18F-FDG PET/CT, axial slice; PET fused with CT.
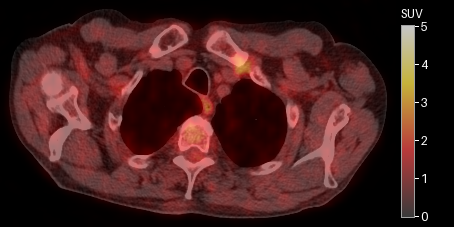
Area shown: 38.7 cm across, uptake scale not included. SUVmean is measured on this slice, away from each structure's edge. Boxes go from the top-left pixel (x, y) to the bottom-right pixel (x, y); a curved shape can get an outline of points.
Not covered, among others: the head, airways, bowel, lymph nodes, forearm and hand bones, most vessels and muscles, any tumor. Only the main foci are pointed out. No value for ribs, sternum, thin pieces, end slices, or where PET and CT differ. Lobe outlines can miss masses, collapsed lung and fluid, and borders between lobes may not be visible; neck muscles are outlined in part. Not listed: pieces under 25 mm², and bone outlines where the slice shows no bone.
The slice passes through the chest.
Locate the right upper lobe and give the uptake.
At (121, 71) to (200, 153); SUVmean about 0.6.
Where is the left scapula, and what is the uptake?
Outline (341, 104) (350, 109) (350, 114) (334, 137) (330, 171) (336, 185) (327, 186) (323, 159) (319, 156) (301, 159) (320, 143) (331, 112); SUVmean about 1.1.
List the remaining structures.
Right scapula: (47, 85) to (92, 160); SUVmean about 1.0
Left clavicle: (207, 30) to (247, 65); SUVmean about 1.4
Right humerus: (39, 69) to (68, 101)
Left deep back muscles: (198, 168) to (231, 193); SUVmean about 0.8
Left upper lobe: (212, 80) to (285, 165); SUVmean about 0.5
Right clavicle: (147, 26) to (186, 57); SUVmean about 0.9
Left ribs: (250, 69) to (269, 87) and (286, 105) to (297, 127) and (250, 162) to (280, 175)
Right ribs: (123, 71) to (142, 95) and (109, 114) to (122, 130) and (129, 154) to (151, 167)
Right deep back muscles: (152, 166) to (186, 190); SUVmean about 0.9
Vertebrae (parts of two levels): (187, 117) to (206, 122) and (178, 120) to (211, 153) and outline (178, 156) (192, 163) (199, 162) (204, 157) (214, 162) (195, 174) (189, 198) (186, 196) (189, 176) (180, 165) (173, 162); SUVmean about 1.9